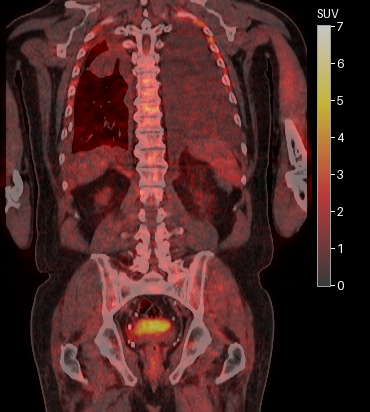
[18F]FDG PET/CT, coronal view; PET fused with CT.
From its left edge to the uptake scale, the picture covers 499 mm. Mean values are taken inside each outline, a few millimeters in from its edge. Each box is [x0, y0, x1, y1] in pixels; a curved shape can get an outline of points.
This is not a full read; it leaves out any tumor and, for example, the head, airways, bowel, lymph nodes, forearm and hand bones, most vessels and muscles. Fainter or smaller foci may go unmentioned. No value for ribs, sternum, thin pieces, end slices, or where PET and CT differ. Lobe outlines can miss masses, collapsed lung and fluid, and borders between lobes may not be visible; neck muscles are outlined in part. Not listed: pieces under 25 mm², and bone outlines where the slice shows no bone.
The plane lies in the back part of the trunk.
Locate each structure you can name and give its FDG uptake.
Anatomy and uptake:
- Urinary bladder: [135, 322, 143, 332] and [163, 320, 168, 329]
- Right kidney: [98, 189, 109, 203]
- Liver: [76, 152, 109, 183]; SUVmean about 1.5
- Right lower lobe: [71, 60, 127, 153]; SUVmean about 1.1
- Right upper lobe: outline 104,41 103,50 96,53 87,65 85,65 85,62 92,49 94,47 97,47
- Spleen: [188, 139, 236, 190]; SUVmean about 1.7
- Left deep back muscles: [148, 0, 167, 25]; SUVmean about 1.0
- Right deep back muscles: [124, 2, 142, 27]; SUVmean about 1.1
- Left gluteus maximus: [227, 395, 236, 411]
- Right gluteus maximus: [53, 307, 60, 329] and [70, 399, 74, 407]
- Left gluteus medius: [205, 258, 248, 342]; SUVmean about 1.4
- Right gluteus medius: [60, 258, 97, 344]; SUVmean about 0.9
- Left gluteus minimus: [208, 322, 224, 340]
- Right gluteus minimus: [80, 326, 96, 342] and [96, 309, 99, 319]
- Left psoas: [167, 180, 182, 211]; SUVmean about 1.2
- Right psoas: [122, 178, 135, 214]; SUVmean about 1.3
- Left ilium, acetabulum and ischium: outline 200,251 212,253 212,256 209,256 206,260 203,286 201,287 201,304 203,305 201,323 208,333 209,342 203,351 185,367 178,381 171,383 169,375 180,362 185,337 194,319 192,311 185,306 185,298 188,277 190,276 190,264 194,255; SUVmean about 1.3
- Right ilium, acetabulum and ischium: outline 93,253 101,253 109,257 107,261 116,272 117,299 120,306 111,315 111,319 119,337 123,360 129,372 135,376 133,385 124,383 121,373 107,356 101,353 94,340 104,323 104,318 102,312 103,283 96,260 91,257; SUVmean about 1.2
- Sacrum: [117, 268, 187, 304]; SUVmean about 1.3
- Left femur: [216, 343, 244, 383]; SUVmean about 0.4
- Right femur: [60, 343, 86, 383]; SUVmean about 0.4
- Left humerus: [285, 120, 306, 181]; SUVmean about 0.7
- Right humerus: [10, 170, 22, 199]; SUVmean about 0.2
- Left scapula: outline 190,0 209,0 205,6 218,13 225,26 234,26 232,40 227,38 226,32 215,14 208,12 201,5 191,3; SUVmean about 0.8
- Right scapula: outline 69,0 82,6 96,6 95,10 86,15 83,23 73,30 65,47 64,57 58,57 58,43 65,43 69,38 71,28 78,26 85,16 85,11 82,8 66,6 65,4; SUVmean about 1.0
- Vertebrae (parts of 18 levels): [141, 0, 145, 5] and [143, 9, 146, 16] and [141, 19, 149, 29] and [126, 24, 163, 38] and [136, 37, 142, 55] and [150, 37, 154, 55] and [135, 56, 156, 72] and [136, 73, 157, 87] and [135, 86, 159, 102] and [134, 101, 161, 115] and [134, 116, 162, 132] and [134, 133, 164, 151] and [134, 150, 166, 166] and [136, 167, 166, 186] and [141, 187, 161, 199] and [136, 208, 144, 220] and [157, 208, 168, 222] and [155, 223, 170, 246] and [134, 225, 149, 250] and [175, 228, 182, 233] and [155, 242, 168, 259] and [136, 243, 150, 263] and [130, 257, 147, 272] and [158, 257, 182, 280] and [144, 272, 156, 276]; SUVmean about 2.2
- Right ribs: [102, 19, 111, 23] and [115, 26, 127, 35] and [84, 32, 93, 42] and [123, 39, 134, 48] and [77, 49, 84, 59] and [132, 51, 135, 63] and [72, 67, 79, 78] and [68, 86, 74, 96] and [65, 105, 71, 117] and [62, 129, 67, 138] and [59, 154, 64, 162] and [63, 180, 67, 188] and [75, 212, 78, 216]
- Left ribs: [179, 13, 194, 18] and [163, 26, 170, 31] and [204, 26, 211, 36] and [155, 39, 162, 48] and [210, 45, 217, 51] and [155, 52, 158, 63] and [216, 58, 223, 66] and [222, 75, 229, 85] and [229, 94, 235, 104] and [235, 114, 239, 126] and [241, 142, 245, 154] and [241, 174, 245, 183]
On PET there is increased uptake at [140, 320, 168, 330], in or next to the urinary bladder (peak SUV 5.5 in this picture).
There is a focus of increased uptake in the lower neck or upper chest, left of the midline, next to a left rib (peak SUV 3.9 in this picture), at [192, 19, 204, 27]. Focal uptake in the chest, left of the midline, next to a left rib, at [207, 36, 213, 42]: peak SUV 3.9 in this picture. A focus of increased uptake lies in the chest, right of the midline, next to the right lower lobe and a right rib, at [71, 81, 76, 85]; peak SUV 3.1 in this picture. A focus of increased uptake lies in the chest, right of the midline, at [94, 28, 100, 31]; peak SUV 2.8 in this picture. A focus of increased uptake lies in the chest, left of the midline, next to a left rib, at [216, 52, 220, 57]; peak SUV 2.8 in this picture. Focal uptake in the chest, right of the midline, next to a right rib, at [82, 45, 87, 48]: peak SUV 2.7 in this picture.